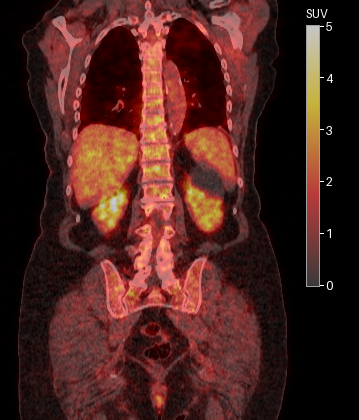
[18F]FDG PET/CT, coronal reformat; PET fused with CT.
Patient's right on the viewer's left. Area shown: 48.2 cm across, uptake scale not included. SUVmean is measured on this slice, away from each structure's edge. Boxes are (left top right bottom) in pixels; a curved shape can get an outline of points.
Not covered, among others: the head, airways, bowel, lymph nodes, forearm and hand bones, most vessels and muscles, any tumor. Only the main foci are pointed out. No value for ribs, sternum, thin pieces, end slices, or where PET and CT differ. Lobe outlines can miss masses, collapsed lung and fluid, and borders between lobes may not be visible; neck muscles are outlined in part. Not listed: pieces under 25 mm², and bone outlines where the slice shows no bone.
The plane lies in the back part of the trunk.
| Structure | Location | Uptake |
|---|---|---|
| left kidney | (184 169 222 230) | mean SUV 2.2, similar to the liver |
| right kidney | (91 193 127 233) | mean SUV 3.4, above the liver |
| liver | (70 126 136 209) | mean SUV 2.5 |
| lower lobe of the left lung | (166 43 227 138) | mean SUV 0.8, well below the liver |
| lower lobe of the right lung | (78 67 141 138) | mean SUV 0.8, well below the liver |
| upper lobe of the left lung | (167 19 222 80) | mean SUV 0.7, well below the liver |
| upper lobe of the right lung | (84 28 139 87) | mean SUV 0.5, well below the liver |
| spleen | (185 127 235 190) | mean SUV 2.2, similar to the liver |
| aorta | (164 60 186 134) | mean SUV 1.7, below the liver |
| left paraspinal muscles | (152 0 167 14) | mean SUV 0.7 |
| right paraspinal muscles | (126 0 142 20) | mean SUV 0.9 |
| left gluteus maximus | (206 287 257 415) | mean SUV 0.8 |
| right gluteus maximus | (51 289 114 419) | mean SUV 0.7 |
| left gluteus medius | (202 262 222 316) | mean SUV 0.9 |
| right gluteus medius | (82 264 105 312) | mean SUV 0.8 |
| left psoas muscle | (175 191 184 235) | mean SUV 1.0 |
| right psoas muscle | (131 191 139 226) | mean SUV 0.8 |
| left iliac bone | (183 257 205 312) | mean SUV 2.0 |
| right iliac bone | (100 259 124 318) | mean SUV 1.9 |
| right ischium | (112 375 116 376) | - |
| sacrum | (122 277 185 314) | mean SUV 1.9 |
| left clavicle | (210 0 229 8) | mean SUV 0.7 |
| left scapula | (212 13 241 50) | mean SUV 1.0 |
| right scapula | outline 60,15 63,17 64,25 71,36 76,39 82,36 81,40 74,45 70,52 69,68 62,99 62,111 59,104 58,84 60,73 63,67 67,65 70,47 62,32 53,23 53,19 | mean SUV 1.1 |
| vertebrae (parts of 18 levels) | (145 2 150 10) and (145 11 153 20) and (140 11 168 27) and (128 17 137 25) and (155 26 161 35) and (138 28 146 36) and (142 43 163 55) and (141 56 160 70) and (142 71 160 83) and (143 84 161 98) and (142 99 163 111) and (140 112 165 126) and (140 127 166 141) and (141 144 169 160) and (142 163 171 181) and (141 184 172 201) and (142 202 172 216) and (135 223 151 237) and (162 225 174 237) and (125 238 150 267) and (149 240 150 245) and (156 240 171 267) and (134 257 150 278) and (156 257 172 278) | mean SUV 2.5 |
| right ribs | (111 19 127 27) and (96 28 109 42) and (131 28 137 35) and (138 41 141 50) and (84 54 90 66) and (139 54 141 59) and (80 73 84 83) and (76 88 80 96) and (74 101 78 110) and (75 112 79 121) and (73 127 76 138) and (68 156 71 164) and (67 186 69 194) and (76 214 79 220) | - |
| left ribs | (169 13 179 20) and (195 22 207 35) and (162 26 168 33) and (162 39 164 48) and (214 43 219 53) and (220 60 226 68) and (225 73 228 81) and (227 86 230 95) and (227 101 230 111) and (227 120 230 130) and (233 144 237 155) and (238 176 241 186) and (233 208 235 213) | - |
Increased uptake in or close to the left kidney lies at (188 189 193 194) and (198 193 202 198); brightest of these: SUV up to 4.5 here. On PET there is increased uptake at (100 202 103 207), (109 193 122 213) and (109 221 111 224), in or next to the right kidney (highest among them: peak above the display maximum of SUV 5).